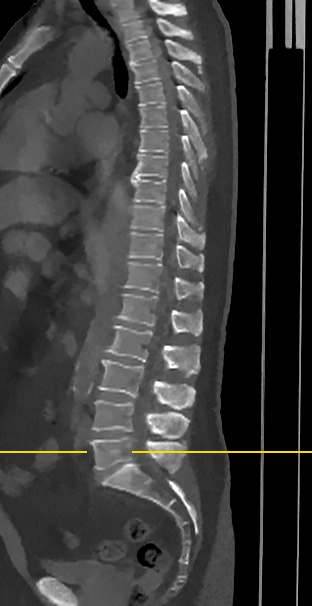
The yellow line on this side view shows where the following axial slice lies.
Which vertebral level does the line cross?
The slice is at L5.
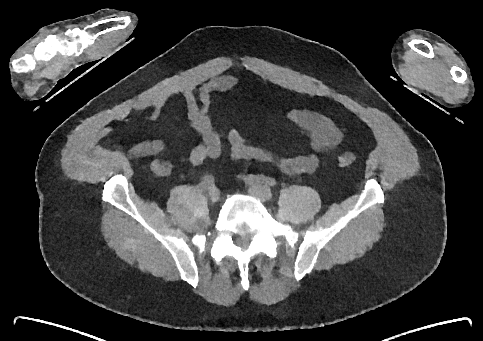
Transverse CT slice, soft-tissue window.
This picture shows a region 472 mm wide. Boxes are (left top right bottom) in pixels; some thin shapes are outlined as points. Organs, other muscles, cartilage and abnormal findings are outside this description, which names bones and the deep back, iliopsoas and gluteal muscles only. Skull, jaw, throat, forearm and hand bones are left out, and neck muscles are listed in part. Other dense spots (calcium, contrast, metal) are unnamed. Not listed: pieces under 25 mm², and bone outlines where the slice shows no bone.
The L5 vertebra is at (217 196 286 233) and outline 260,236 272,256 260,252 249,257 246,270 248,289 243,289 238,260 224,255 217,261 215,256 227,239 245,253 253,239. Left ilium: outline 369,179 377,181 385,199 356,216 332,236 320,248 311,270 298,281 295,262 304,237 307,233 331,228 346,216 363,195. Right ilium at outline 114,174 125,176 131,203 146,222 163,236 185,242 196,263 196,287 181,278 174,257 160,241 128,213 104,201 104,182. Sacrum at (192 236 205 250) and (286 231 299 246). The left deep back muscles are at (252 259 291 301). The right deep back muscles are at (202 260 239 302). The left gluteus medius is at (317 206 382 268). Right gluteus medius at (102 206 176 278). Left psoas: (276 186 318 221). Left iliacus at outline 359,189 356,201 335,221 324,227 311,227 312,222. Right iliopsoas at (132 186 208 234).